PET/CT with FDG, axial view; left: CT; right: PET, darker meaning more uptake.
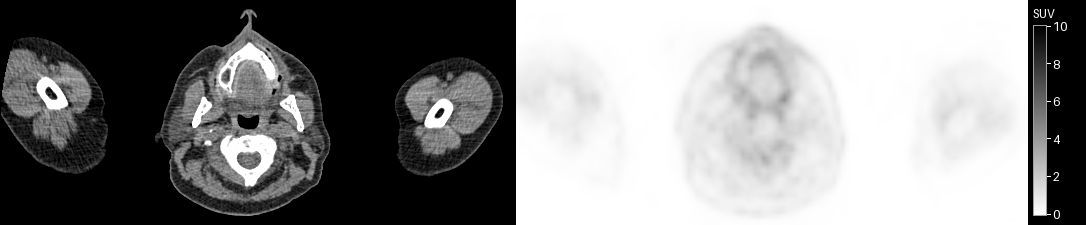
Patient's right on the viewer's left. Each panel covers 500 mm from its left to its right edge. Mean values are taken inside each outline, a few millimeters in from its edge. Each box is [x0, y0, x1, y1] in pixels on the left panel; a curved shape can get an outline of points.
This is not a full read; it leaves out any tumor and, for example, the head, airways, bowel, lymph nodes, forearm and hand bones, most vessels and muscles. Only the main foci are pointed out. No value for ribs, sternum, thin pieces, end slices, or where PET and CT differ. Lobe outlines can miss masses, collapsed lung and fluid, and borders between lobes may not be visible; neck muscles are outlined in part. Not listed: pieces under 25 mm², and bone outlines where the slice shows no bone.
Level of the upper cervical spine.
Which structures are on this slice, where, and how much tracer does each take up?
Left humerus [424, 98, 452, 128]: SUVmean 0.9. Right humerus [37, 76, 66, 109]: SUVmean 0.7. Cervical vertebrae (parts of two levels), [220, 135, 230, 153] and [224, 135, 276, 185] and [204, 141, 210, 145], SUVmean 1.9.
Focal uptake at the level of the upper neck, left of the midline, in front of the spine, at [263, 93, 272, 102]: peak SUV 4.4 in this picture. Focal uptake at the level of the upper neck, over 4 cm in front of the spine, near the midline, at [242, 54, 257, 59]: peak SUV 3.5 in this picture.